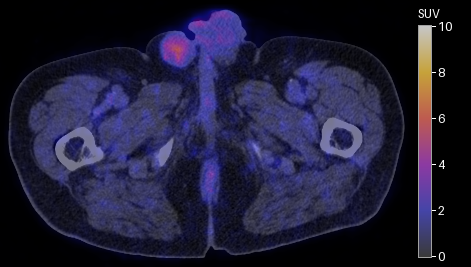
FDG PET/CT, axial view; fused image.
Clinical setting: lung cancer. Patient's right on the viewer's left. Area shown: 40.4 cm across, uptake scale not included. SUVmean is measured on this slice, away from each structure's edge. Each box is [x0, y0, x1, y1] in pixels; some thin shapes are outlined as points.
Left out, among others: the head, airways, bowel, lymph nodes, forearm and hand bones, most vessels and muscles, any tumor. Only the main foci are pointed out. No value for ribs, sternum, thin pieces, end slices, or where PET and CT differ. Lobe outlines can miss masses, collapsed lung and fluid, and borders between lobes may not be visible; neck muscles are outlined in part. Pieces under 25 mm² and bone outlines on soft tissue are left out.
Pelvic level.
| Structure | Location | Uptake |
|---|---|---|
| left gluteus maximus | [248, 166, 352, 231] | SUVmean about 0.8 |
| right gluteus maximus | [77, 181, 175, 236] | SUVmean about 0.8 |
| left ischium | [253, 143, 260, 156] | - |
| right ischium | [156, 138, 172, 165] | - |
| left femur | [320, 117, 362, 157] | SUVmean about 0.9 |
| right femur | [55, 127, 103, 170] | SUVmean about 0.8 |
There is increased uptake outside the named organs at [170, 44, 182, 58] (peak SUV 5.8 in this picture).